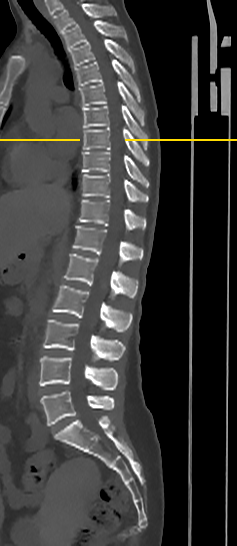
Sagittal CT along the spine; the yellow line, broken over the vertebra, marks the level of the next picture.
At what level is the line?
The line runs through the body of T8.
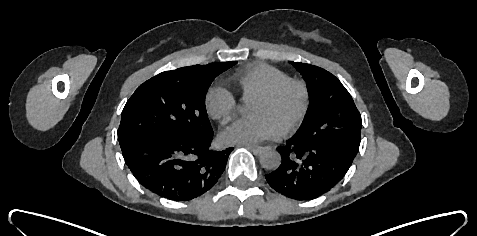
Axial CT, soft-tissue window.
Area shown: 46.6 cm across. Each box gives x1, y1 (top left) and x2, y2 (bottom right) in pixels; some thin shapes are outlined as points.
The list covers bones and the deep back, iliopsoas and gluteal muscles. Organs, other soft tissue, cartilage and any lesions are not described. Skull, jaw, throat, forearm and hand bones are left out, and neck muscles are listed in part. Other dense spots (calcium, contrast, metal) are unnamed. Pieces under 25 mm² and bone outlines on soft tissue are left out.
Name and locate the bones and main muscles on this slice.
Part of T7: x1=239 y1=205 x2=242 y2=215. T8 vertebra at x1=228 y1=148 x2=256 y2=181 and x1=213 y1=186 x2=262 y2=201. Left 3rd rib: x1=294 y1=56 x2=309 y2=62. The left 4th rib is at x1=339 y1=76 x2=355 y2=96. Left 5th rib: x1=362 y1=112 x2=367 y2=127. Left 6th rib at x1=359 y1=137 x2=366 y2=155. Left 7th rib at x1=342 y1=165 x2=355 y2=185. Left 8th rib at x1=300 y1=197 x2=324 y2=205. Right 3rd rib: x1=154 y1=62 x2=175 y2=73. Right 4th rib at x1=117 y1=99 x2=125 y2=113. The right 5th rib is at x1=113 y1=128 x2=116 y2=144. Right 6th rib at x1=116 y1=152 x2=124 y2=168. The right 7th rib is at x1=128 y1=174 x2=142 y2=193. Right 8th rib at x1=160 y1=199 x2=186 y2=207. Sternum at x1=217 y1=48 x2=248 y2=60. The left humerus is at x1=406 y1=68 x2=425 y2=94. Right humerus: x1=51 y1=73 x2=70 y2=98. Left deep back muscles: x1=246 y1=197 x2=290 y2=216. Right deep back muscles: x1=200 y1=196 x2=236 y2=215.